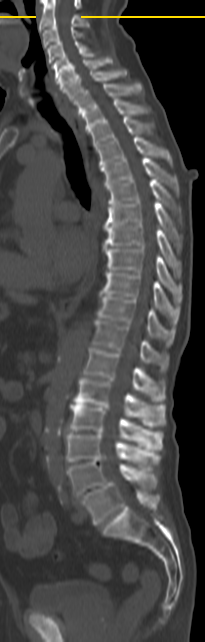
Sagittal CT along the spine; the yellow line, broken over the vertebra, marks the level of the next picture.
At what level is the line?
Level: C2.
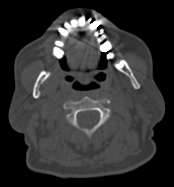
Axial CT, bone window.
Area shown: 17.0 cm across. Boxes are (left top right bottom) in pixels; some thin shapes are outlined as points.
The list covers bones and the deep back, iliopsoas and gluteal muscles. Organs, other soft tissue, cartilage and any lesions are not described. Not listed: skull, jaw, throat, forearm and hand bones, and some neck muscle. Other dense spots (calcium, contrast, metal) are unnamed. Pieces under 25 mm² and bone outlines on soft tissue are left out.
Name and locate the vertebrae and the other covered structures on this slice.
C2 vertebra: (63 97 109 136).